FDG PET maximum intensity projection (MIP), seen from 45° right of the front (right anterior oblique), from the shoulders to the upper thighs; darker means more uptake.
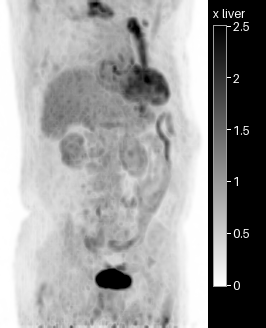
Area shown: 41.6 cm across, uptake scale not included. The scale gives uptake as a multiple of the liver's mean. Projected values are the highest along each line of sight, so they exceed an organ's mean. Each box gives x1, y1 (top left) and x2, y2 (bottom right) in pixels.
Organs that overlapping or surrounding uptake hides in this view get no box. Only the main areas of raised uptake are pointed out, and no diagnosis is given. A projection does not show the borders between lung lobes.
From top to bottom:
Heart: x1=92 y1=59 x2=170 y2=113; peak over 2.5 x liver, where the scale ends
Liver: x1=39 y1=65 x2=144 y2=145; projected value about 1.1 x the liver's mean
Right kidney: x1=57 y1=129 x2=88 y2=175; peak uptake 1.5 times the liver's mean
Left kidney: x1=115 y1=142 x2=150 y2=178; peak uptake 1.3 times the liver's mean
Urinary bladder: x1=92 y1=267 x2=134 y2=290; peak over 2.5 x liver, where the scale ends
An area of increased uptake lies in the chest, near the midline, covering x1=126 y1=17 x2=148 y2=67; peak over 2.5 x liver, where the scale ends. An area of increased uptake lies in the lower neck, right of the midline, covering x1=86 y1=0 x2=114 y2=18; peak over 2.5 x liver, where the scale ends.